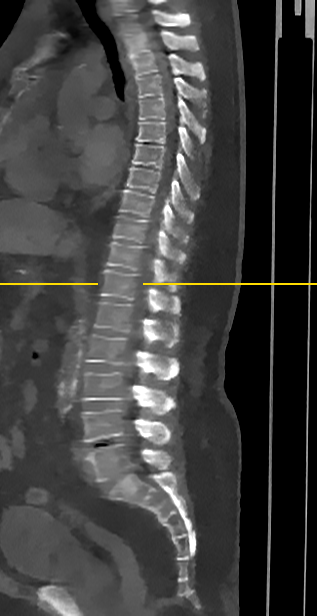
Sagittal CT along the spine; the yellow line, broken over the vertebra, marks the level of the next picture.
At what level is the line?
Level: T12.
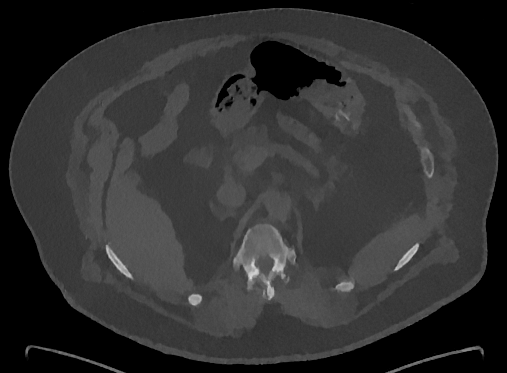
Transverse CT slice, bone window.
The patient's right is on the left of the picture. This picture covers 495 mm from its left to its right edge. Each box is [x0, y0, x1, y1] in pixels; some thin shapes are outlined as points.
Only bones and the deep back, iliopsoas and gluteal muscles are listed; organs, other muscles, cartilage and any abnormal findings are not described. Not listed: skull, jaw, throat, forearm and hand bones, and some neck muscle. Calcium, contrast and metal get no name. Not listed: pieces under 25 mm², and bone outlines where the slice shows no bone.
| Structure | Location |
|---|---|
| part of T11 | [264, 287, 272, 297] |
| T12 vertebra | [238, 224, 289, 291] |
| left 9th rib | [421, 148, 433, 177] |
| left 10th rib | [394, 244, 417, 270] |
| left 11th rib | [335, 282, 353, 290] |
| left 12th rib | [289, 251, 295, 263] |
| right 10th rib | [106, 245, 133, 278] |
| right 11th rib | [189, 295, 200, 304] |
| left deep back muscles | [277, 276, 347, 323] |
| right deep back muscles | [197, 279, 260, 330] |